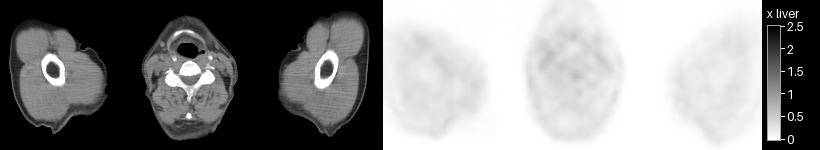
[18F]FDG PET/CT, axial view; CT on the left, PET in inverted gray scale on the right.
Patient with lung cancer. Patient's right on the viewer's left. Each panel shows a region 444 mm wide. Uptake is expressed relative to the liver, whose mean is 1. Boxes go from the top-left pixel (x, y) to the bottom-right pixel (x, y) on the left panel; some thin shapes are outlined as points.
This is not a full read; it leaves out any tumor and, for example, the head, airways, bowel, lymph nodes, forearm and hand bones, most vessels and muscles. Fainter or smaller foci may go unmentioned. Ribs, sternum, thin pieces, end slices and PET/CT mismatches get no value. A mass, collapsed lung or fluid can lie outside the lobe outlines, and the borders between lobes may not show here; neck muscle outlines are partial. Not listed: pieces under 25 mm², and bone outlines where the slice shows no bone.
The slice passes through the middle of the neck.
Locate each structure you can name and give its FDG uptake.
[{"structure": "left humerus", "location": "(315, 51) to (337, 87)", "uptake": "about 0.2 x liver"}, {"structure": "right humerus", "location": "(41, 54) to (64, 85)", "uptake": "about 0.3 x liver"}, {"structure": "cervical vertebrae (parts of two levels)", "location": "(180, 61) to (199, 74) and (166, 71) to (177, 80) and (198, 71) to (213, 82) and outline (211, 79) (211, 82) (201, 83) (193, 92) (190, 100) (187, 99) (187, 92) (182, 87) (169, 85) (166, 81) (178, 80) (191, 88) (197, 83)"}]